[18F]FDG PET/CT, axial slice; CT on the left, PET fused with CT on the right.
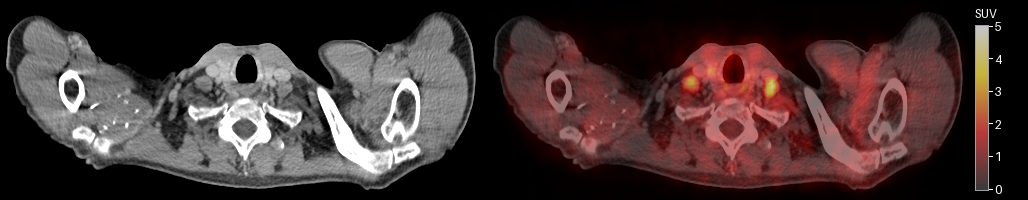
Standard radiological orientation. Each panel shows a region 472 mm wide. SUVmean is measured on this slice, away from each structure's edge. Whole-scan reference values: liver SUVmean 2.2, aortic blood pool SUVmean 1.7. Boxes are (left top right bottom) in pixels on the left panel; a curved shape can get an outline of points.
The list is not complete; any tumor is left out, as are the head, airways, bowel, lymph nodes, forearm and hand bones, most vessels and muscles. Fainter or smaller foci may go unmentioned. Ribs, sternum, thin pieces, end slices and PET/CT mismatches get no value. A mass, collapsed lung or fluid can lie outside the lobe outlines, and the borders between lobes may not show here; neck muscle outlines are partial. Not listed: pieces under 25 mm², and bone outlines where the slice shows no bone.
Lower neck and top of the chest.
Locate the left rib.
At (266 106 301 126).
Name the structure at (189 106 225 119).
Right rib.
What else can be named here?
Left lobe of the thyroid: (263 66 272 82)
Right humerus: (59 70 84 113); mean SUV 0.6
Right lobe of the thyroid: (219 62 232 82)
Vertebrae (parts of three levels): (237 98 250 103) and (218 106 270 160) and (274 138 282 146); mean SUV 1.1
Left clavicle: outline 318,86 331,98 343,122 364,149 371,153 391,152 390,166 371,171 339,150 317,94; mean SUV 0.6
Left paraspinal muscles: (251 146 276 171); mean SUV 0.9
Right paraspinal muscles: (206 140 234 168); mean SUV 0.9
Left scapula: (391 141 419 163); mean SUV 0.6
Left humerus: (381 79 419 143); mean SUV 0.6
Right scapula: (72 127 94 143)
Right clavicle: (93 137 121 154)
A focus of increased uptake lies in the lower neck, left of the midline, at (280 80 287 94); SUV up to 4.4 here. There is a focus of increased uptake in the lower neck, right of the midline (SUV up to 3.3 here), at (201 79 206 84).